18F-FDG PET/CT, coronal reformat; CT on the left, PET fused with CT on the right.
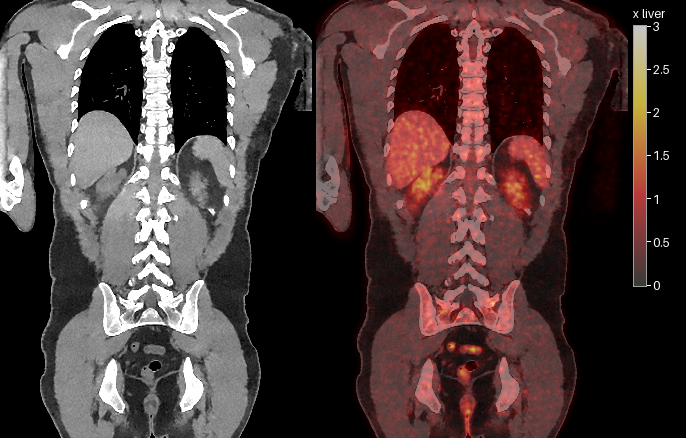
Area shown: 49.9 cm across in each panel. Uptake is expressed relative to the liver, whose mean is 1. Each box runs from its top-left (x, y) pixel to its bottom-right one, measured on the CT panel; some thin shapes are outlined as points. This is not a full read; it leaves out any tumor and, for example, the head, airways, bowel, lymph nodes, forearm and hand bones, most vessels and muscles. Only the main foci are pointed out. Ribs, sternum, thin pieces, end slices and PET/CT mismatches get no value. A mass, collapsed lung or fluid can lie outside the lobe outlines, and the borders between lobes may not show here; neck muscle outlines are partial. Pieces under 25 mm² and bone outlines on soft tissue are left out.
The plane lies in the back part of the trunk.
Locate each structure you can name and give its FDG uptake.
[{"structure": "left kidney", "location": "(191, 171) to (205, 200)"}, {"structure": "right kidney", "location": "(96, 168) to (125, 193)", "uptake": "about 1.6 x liver"}, {"structure": "liver", "location": "(72, 110) to (132, 187)", "uptake": "mean uptake on this slice 1.1 times the whole liver's mean"}, {"structure": "lower lobe of the left lung", "location": "(170, 45) to (226, 150)", "uptake": "about 0.3 x liver"}, {"structure": "lower lobe of the right lung", "location": "(77, 46) to (142, 142)", "uptake": "about 0.3 x liver"}, {"structure": "upper lobe of the left lung", "location": "(177, 26) to (224, 65)", "uptake": "about 0.3 x liver"}, {"structure": "upper lobe of the right lung", "location": "(85, 24) to (139, 64)", "uptake": "about 0.3 x liver"}, {"structure": "spleen", "location": "(193, 135) to (228, 184)", "uptake": "about 1.1 x liver"}, {"structure": "left paraspinal muscles", "location": "(164, 215) to (195, 286) and (161, 0) to (177, 25)", "uptake": "about 0.4 x liver"}, {"structure": "right paraspinal muscles", "location": "(108, 222) to (140, 293) and (138, 0) to (154, 25) and (105, 227) to (109, 233)", "uptake": "about 0.4 x liver"}, {"structure": "left gluteus maximus", "location": "(202, 313) to (243, 437)", "uptake": "about 0.3 x liver"}, {"structure": "right gluteus maximus", "location": "(56, 312) to (99, 437)", "uptake": "about 0.3 x liver"}, {"structure": "left gluteus medius", "location": "(199, 287) to (213, 338)", "uptake": "about 0.3 x liver"}, {"structure": "right gluteus medius", "location": "(88, 288) to (103, 341)", "uptake": "about 0.3 x liver"}, {"structure": "left pelvic bone", "location": "(180, 357) to (202, 411)", "uptake": "about 0.6 x liver"}, {"structure": "left iliac bone", "location": "(180, 280) to (203, 332)", "uptake": "about 0.8 x liver"}, {"structure": "right pelvic bone", "location": "(99, 359) to (123, 411)", "uptake": "about 0.7 x liver"}, {"structure": "right iliac bone", "location": "(98, 282) to (121, 334)", "uptake": "about 0.9 x liver"}, {"structure": "sacrum", "location": "(119, 297) to (165, 329) and (158, 293) to (181, 329)", "uptake": "about 0.9 x liver"}, {"structure": "right humerus", "location": "(0, 155) to (22, 195)", "uptake": "about 0.2 x liver"}, {"structure": "left scapula", "location": "outline (239, 8) (245, 8) (244, 12) (233, 15) (226, 23) (239, 36) (242, 54) (254, 63) (249, 75) (244, 73) (243, 70) (243, 59) (238, 50) (238, 36) (222, 24) (220, 20) (212, 17) (208, 10) (212, 10) (217, 14) (229, 14)", "uptake": "about 0.4 x liver"}, {"structure": "right scapula", "location": "outline (74, 0) (81, 0) (98, 9) (108, 5) (108, 9) (97, 17) (86, 20) (76, 30) (73, 42) (66, 57) (63, 59) (58, 55) (58, 48) (62, 44) (68, 44) (77, 25) (91, 17) (87, 9) (74, 5)", "uptake": "about 0.5 x liver"}, {"structure": "vertebrae (parts of 16 levels)", "location": "(156, 10) to (159, 15) and (149, 19) to (164, 28) and (159, 28) to (174, 39) and (142, 29) to (156, 39) and (144, 39) to (151, 58) and (161, 39) to (167, 58) and (145, 60) to (167, 74) and (145, 78) to (167, 92) and (144, 93) to (168, 108) and (146, 110) to (167, 125) and (145, 126) to (155, 142) and (158, 126) to (167, 142) and (142, 145) to (151, 159) and (160, 145) to (168, 160) and (140, 165) to (148, 177) and (161, 168) to (168, 178) and (135, 186) to (148, 202) and (158, 186) to (174, 202) and (145, 208) to (148, 214) and (135, 208) to (169, 241) and (157, 209) to (160, 213) and (174, 215) to (177, 219) and (133, 232) to (139, 241) and (165, 233) to (168, 242) and (135, 240) to (165, 261) and (166, 255) to (169, 263) and (132, 257) to (134, 262) and (138, 262) to (167, 282) and (168, 279) to (172, 284) and (128, 280) to (131, 283) and (130, 284) to (148, 298) and (152, 284) to (168, 297)", "uptake": "about 0.8 x liver"}, {"structure": "right ribs", "location": "outline (123, 15) (128, 15) (130, 18) (128, 20) (123, 20) (122, 22) (115, 22) (111, 25) (108, 25) (106, 28) (94, 34) (99, 26) (118, 19) and (135, 30) to (140, 35) and (140, 41) to (145, 50) and (80, 49) to (88, 59) and (141, 56) to (144, 65) and (74, 69) to (81, 78) and (71, 86) to (76, 97) and (143, 91) to (144, 97) and (71, 101) to (76, 112) and (141, 108) to (145, 115) and (71, 119) to (76, 132) and (141, 124) to (144, 132) and (136, 143) to (142, 153) and (68, 144) to (73, 155) and (129, 171) to (140, 182) and (71, 174) to (74, 184) and (80, 200) to (85, 207)"}, {"structure": "left ribs", "location": "(190, 16) to (212, 29) and (175, 29) to (185, 35) and (216, 40) to (228, 52) and (167, 43) to (173, 50) and (166, 56) to (170, 65) and (225, 60) to (232, 69) and (168, 75) to (169, 80) and (227, 76) to (234, 87) and (228, 95) to (232, 105) and (168, 108) to (171, 115) and (227, 114) to (231, 124) and (168, 124) to (171, 132) and (227, 136) to (234, 148) and (168, 144) to (173, 153) and (230, 165) to (234, 177) and (170, 174) to (178, 184) and (224, 195) to (228, 205) and (208, 208) to (213, 214)"}]